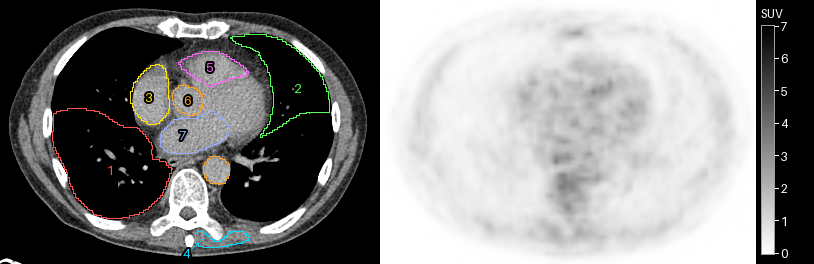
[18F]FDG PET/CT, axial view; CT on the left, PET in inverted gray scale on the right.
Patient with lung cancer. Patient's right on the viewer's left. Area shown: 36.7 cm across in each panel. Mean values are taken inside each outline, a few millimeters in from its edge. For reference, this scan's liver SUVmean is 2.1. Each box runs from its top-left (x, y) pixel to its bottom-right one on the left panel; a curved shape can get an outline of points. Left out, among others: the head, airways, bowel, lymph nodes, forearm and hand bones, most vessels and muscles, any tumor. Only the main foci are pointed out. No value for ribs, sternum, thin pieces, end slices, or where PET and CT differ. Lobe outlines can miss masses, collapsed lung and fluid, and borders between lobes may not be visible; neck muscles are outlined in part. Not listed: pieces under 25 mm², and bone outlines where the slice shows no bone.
Thoracic level.
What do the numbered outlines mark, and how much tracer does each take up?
1: right lower lobe, SUVmean about 0.6, well below the liver
2: left upper lobe, SUVmean about 0.5, well below the liver
3: right atrium, SUVmean about 1.5, below the liver
4: left deep back muscles, SUVmean about 1.2
5: right ventricle, SUVmean about 1.5, below the liver
6: aorta, SUVmean about 1.7, below the liver
7: left atrium, SUVmean about 1.8, similar to the liver
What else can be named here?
Left lower lobe: (221, 113) to (333, 221); SUVmean about 0.6, well below the liver
Right middle lobe: (52, 33) to (179, 126); SUVmean about 0.4, well below the liver
Right upper lobe: (101, 28) to (162, 41)
Myocardium: (210, 74) to (268, 137); SUVmean about 1.9, similar to the liver
Left ventricle: (203, 91) to (252, 127); SUVmean about 1.6, below the liver
Right deep back muscles: (133, 228) to (183, 246); SUVmean about 1.7
Sternum: (176, 21) to (207, 37)
Vertebrae (parts of two levels): (150, 170) to (222, 238) and (186, 235) to (192, 246); SUVmean about 2.3
Right ribs: (55, 39) to (83, 75) and (44, 110) to (51, 137) and (53, 161) to (66, 187) and (87, 215) to (125, 229)
Left ribs: (294, 42) to (325, 73) and (332, 104) to (339, 132) and (318, 159) to (329, 184) and outline (300, 210) (302, 212) (299, 217) (285, 229) (279, 232) (261, 232) (261, 228) (282, 221)